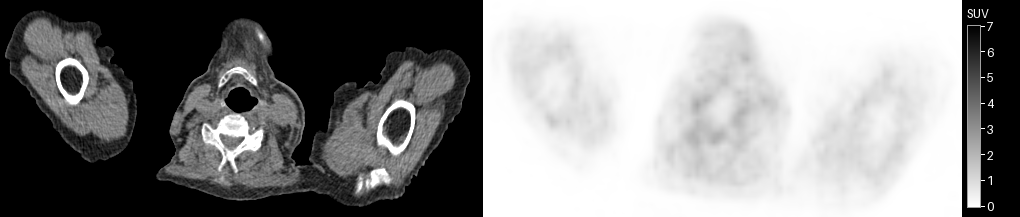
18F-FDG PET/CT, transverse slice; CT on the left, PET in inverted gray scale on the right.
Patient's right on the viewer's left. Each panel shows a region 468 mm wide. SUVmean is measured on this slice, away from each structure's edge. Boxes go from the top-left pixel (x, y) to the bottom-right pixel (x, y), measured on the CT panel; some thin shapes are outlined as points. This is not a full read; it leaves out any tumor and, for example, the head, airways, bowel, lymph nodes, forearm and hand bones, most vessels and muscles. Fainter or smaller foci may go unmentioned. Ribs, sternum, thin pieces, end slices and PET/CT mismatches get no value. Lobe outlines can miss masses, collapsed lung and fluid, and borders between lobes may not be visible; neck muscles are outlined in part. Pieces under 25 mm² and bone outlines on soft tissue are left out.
Level of the middle cervical spine.
Left paraspinal muscles (part): (240, 160) to (251, 171). Left clavicle at (356, 178) to (362, 192). Left humerus, (377, 100) to (414, 156), mean SUV 0.5. Right humerus (56, 58) to (88, 105): mean SUV 0.5. The left scapula is at (364, 168) to (391, 188). Cervical vertebrae (parts of two levels) (224, 115) to (245, 123) and outline (221, 120) (229, 130) (239, 130) (247, 123) (246, 137) (262, 130) (262, 139) (256, 149) (243, 149) (233, 158) (236, 171) (230, 160) (220, 168) (223, 153) (213, 143) (204, 142) (201, 134) (204, 123) (216, 130): mean SUV 1.7.